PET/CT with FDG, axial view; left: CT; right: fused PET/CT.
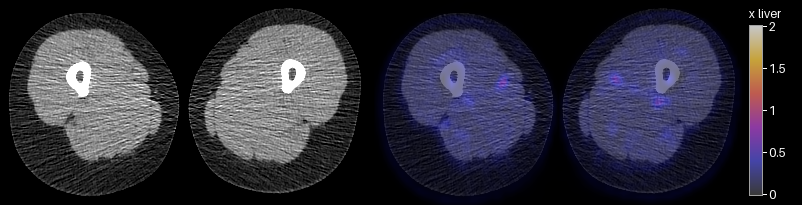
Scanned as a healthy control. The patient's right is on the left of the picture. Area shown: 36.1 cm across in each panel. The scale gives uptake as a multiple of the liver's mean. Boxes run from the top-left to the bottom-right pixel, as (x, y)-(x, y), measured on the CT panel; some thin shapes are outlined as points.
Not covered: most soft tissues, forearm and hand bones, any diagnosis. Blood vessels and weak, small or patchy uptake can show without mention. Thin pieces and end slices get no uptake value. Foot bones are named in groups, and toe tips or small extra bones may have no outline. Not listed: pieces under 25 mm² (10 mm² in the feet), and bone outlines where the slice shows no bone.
Thigh level.
Left femur (281, 58)-(305, 93): mean uptake 0.2 times the liver's. Right femur (66, 61)-(91, 96): mean uptake 0.2 times the liver's.